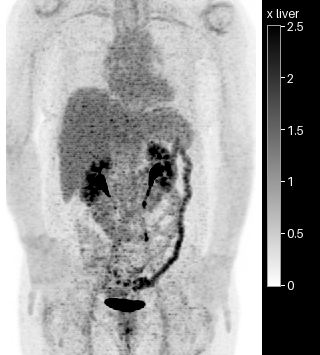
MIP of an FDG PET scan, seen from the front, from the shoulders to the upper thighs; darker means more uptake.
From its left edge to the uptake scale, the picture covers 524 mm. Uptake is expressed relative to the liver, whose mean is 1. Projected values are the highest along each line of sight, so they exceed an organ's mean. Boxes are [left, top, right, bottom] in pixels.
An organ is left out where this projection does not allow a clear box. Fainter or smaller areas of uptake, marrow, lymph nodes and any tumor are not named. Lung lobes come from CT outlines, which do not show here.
Visible uptake, head to foot:
- Heart: [104, 60, 177, 110]; peak uptake 1.9 times the liver's mean
- Liver: [57, 86, 175, 208]; projected value about 1.3 x the liver's mean
- Spleen: [144, 104, 194, 150]; projected value about 1.1 x the liver's mean
- Left kidney: [144, 135, 179, 195]; peak above 2.5 times the liver's mean, the top of the scale
- Right kidney: [78, 151, 115, 209]; peak above 2.5 times the liver's mean, the top of the scale
- Urinary bladder: [103, 292, 147, 315]; peak above 2.5 times the liver's mean, the top of the scale
Further increased uptake at [151, 226, 183, 281], [132, 277, 147, 286], [131, 285, 143, 291], [141, 200, 146, 209], [125, 328, 132, 335] and [147, 279, 150, 287] (highest among them: peak above 2.5 times the liver's mean, the top of the scale) lies outside the named organs, though on this projection it may overlap them.